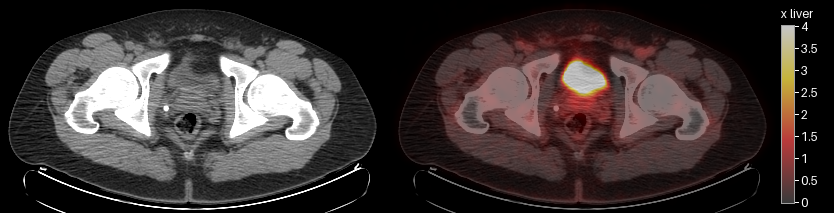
FDG PET/CT, axial view; left: CT; right: fused PET/CT.
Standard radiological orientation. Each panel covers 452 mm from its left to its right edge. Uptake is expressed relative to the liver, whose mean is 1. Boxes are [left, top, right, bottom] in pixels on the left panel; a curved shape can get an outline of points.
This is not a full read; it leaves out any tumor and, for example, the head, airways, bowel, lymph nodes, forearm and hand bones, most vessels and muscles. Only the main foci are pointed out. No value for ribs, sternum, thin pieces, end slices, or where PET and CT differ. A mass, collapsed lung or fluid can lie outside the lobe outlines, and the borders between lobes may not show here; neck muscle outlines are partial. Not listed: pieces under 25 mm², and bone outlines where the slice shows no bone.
Pelvic level.
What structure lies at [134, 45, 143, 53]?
Right femoral vein.
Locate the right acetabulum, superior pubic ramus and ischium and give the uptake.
Outline 165,54 165,67 148,82 147,135 124,122 115,112 141,96 142,86 132,67; mean uptake 0.5 times the liver's.
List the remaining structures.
Left acetabulum, superior pubic ramus and ischium: [221, 58, 266, 137]; mean uptake 0.4 times the liver's
Urinary bladder: [168, 57, 218, 97]; peak above 4 times the liver's mean, the top of the scale
Right iliopsoas: [93, 41, 124, 59]; mean uptake 0.3 times the liver's
Left femur: [248, 74, 318, 139]; mean uptake 0.2 times the liver's
Right femoral artery: [125, 42, 133, 49]
Left femoral vein: [243, 48, 257, 60]
Right gluteus maximus: [63, 133, 171, 179]; mean uptake 0.3 times the liver's
Right femur: [65, 67, 138, 133]; mean uptake 0.3 times the liver's
Left femoral artery: [257, 46, 265, 55]
Left gluteus maximus: [208, 137, 313, 181]; mean uptake 0.2 times the liver's
Left iliopsoas: [265, 49, 296, 83]; mean uptake 0.2 times the liver's